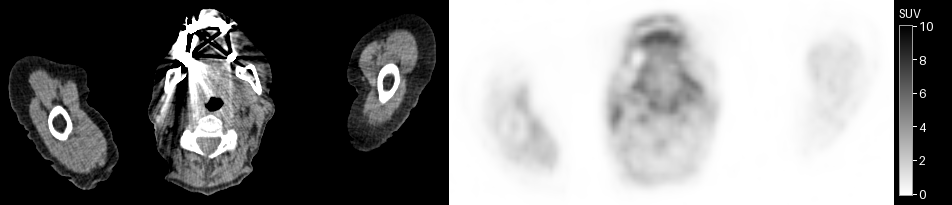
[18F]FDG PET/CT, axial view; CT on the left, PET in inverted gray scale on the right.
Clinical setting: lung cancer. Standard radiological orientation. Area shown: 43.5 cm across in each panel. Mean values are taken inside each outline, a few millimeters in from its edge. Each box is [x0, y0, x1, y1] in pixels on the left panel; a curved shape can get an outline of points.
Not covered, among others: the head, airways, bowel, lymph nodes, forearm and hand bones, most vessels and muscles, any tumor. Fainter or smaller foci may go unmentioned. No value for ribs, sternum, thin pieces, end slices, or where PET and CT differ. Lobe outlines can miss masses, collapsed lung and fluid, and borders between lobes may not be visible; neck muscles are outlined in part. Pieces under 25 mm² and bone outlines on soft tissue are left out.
Level of the middle cervical spine.
Left humerus [377, 63, 398, 103]: SUVmean 1.1. The right humerus is at [48, 106, 71, 141], SUVmean 1.2. Cervical vertebrae (parts of two levels), [198, 114, 220, 130] and [181, 125, 235, 156], SUVmean 1.8.
An area of increased uptake lies at the level of the middle of the neck, over 4 cm in front of the spine, near the midline, covering [176, 28, 253, 115]; peak SUV 6.8 in this picture. There is a focus of increased uptake at the level of the middle of the neck, right of the midline, beside the spine (peak SUV 5.3 in this picture), at [161, 101, 174, 127]. Focal uptake at the level of the middle of the neck, right of the midline, next to the spine, at [189, 114, 199, 123]: peak SUV 4.2 in this picture. There is a focus of increased uptake at the level of the middle of the neck, over 4 cm in front of the spine, near the midline (peak SUV 3.6 in this picture), at [189, 19, 204, 25].